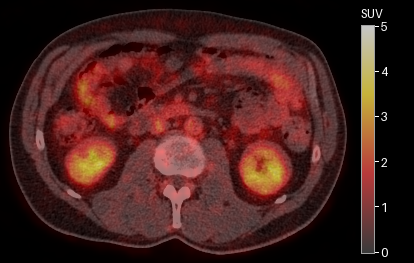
PET/CT with FDG, axial view; PET fused with CT.
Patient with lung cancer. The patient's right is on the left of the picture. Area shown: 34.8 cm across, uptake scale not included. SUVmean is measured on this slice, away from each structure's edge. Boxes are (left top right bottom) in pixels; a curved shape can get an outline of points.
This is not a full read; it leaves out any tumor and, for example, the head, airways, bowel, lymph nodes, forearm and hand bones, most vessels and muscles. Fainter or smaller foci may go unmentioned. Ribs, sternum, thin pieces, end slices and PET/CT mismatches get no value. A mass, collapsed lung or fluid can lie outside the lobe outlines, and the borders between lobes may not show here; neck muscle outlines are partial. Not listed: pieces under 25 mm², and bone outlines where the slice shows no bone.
The slice passes through the abdomen.
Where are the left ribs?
At (312 146 319 161) and (275 196 285 202).
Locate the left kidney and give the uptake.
At (240 140 291 193); SUVmean about 2.5.
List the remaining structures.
Vertebra: outline 168,141 169,147 175,148 169,154 172,164 188,170 197,170 199,165 203,165 197,175 167,175 155,166 156,148 and (195 148 203 163) and (164 185 189 227)
Left psoas: (206 140 230 187); SUVmean about 0.8
Right deep back muscles: (97 192 170 235); SUVmean about 0.6
Inferior vena cava: (151 120 170 133)
Right psoas: (121 142 153 184); SUVmean about 0.7
Left deep back muscles: (183 196 254 239); SUVmean about 0.5
Right ribs: (37 129 43 148) and (67 189 79 196)
Right kidney: (66 137 116 182); SUVmean about 2.6
Aorta: (184 116 202 133); SUVmean about 1.7